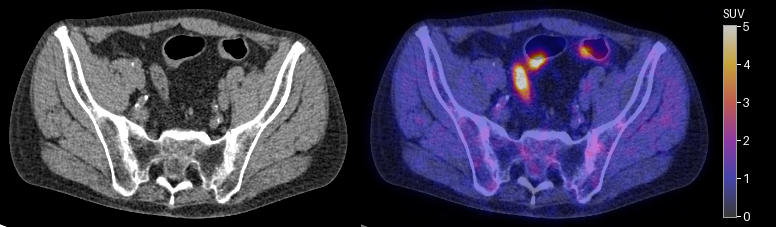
FDG PET/CT, axial slice; left: CT; right: fused PET/CT.
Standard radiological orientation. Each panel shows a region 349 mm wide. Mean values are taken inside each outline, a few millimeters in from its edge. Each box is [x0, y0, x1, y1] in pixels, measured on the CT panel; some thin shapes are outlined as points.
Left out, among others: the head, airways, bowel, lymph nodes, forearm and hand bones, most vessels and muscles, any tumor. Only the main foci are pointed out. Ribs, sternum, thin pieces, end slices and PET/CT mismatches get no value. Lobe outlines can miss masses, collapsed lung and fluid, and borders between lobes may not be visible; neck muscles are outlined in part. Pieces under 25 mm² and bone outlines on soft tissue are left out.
The slice passes through the pelvis.
[{"structure": "left iliac artery", "location": "[219, 78, 225, 88]"}, {"structure": "right iliac artery", "location": "[131, 58, 141, 68]"}, {"structure": "left iliac vein", "location": "[219, 89, 228, 108]"}, {"structure": "right iliac vein", "location": "[136, 69, 144, 88]"}, {"structure": "left deep back muscles", "location": "[179, 189, 207, 205]", "uptake": "SUVmean 0.6"}, {"structure": "right deep back muscles", "location": "[140, 181, 165, 202]", "uptake": "SUVmean 0.7"}, {"structure": "left gluteus maximus", "location": "[242, 157, 308, 197]", "uptake": "SUVmean 0.8"}, {"structure": "right gluteus maximus", "location": "outline 43,144 53,144 98,172 110,185 111,193 100,193 79,180 52,170 40,156", "uptake": "SUVmean 0.8"}, {"structure": "left gluteus medius", "location": "outline 314,69 321,77 324,94 324,120 318,137 249,173 248,165 254,152 299,111 306,80", "uptake": "SUVmean 1.2"}, {"structure": "right gluteus medius", "location": "outline 43,52 50,58 51,80 62,110 98,141 101,153 96,159 80,156 40,127 34,108 34,74 35,64", "uptake": "SUVmean 1.1"}, {"structure": "left gluteus minimus", "location": "outline 302,55 312,63 312,71 304,81 295,110 275,130 266,134 266,126 288,99 294,66", "uptake": "SUVmean 1.1"}, {"structure": "right gluteus minimus", "location": "outline 52,43 58,43 65,80 90,121 87,127 72,116 60,96 51,67", "uptake": "SUVmean 1.0"}, {"structure": "left iliopsoas", "location": "[225, 44, 288, 122]", "uptake": "SUVmean 0.9"}, {"structure": "right iliopsoas", "location": "[75, 38, 135, 110]", "uptake": "SUVmean 0.9"}, {"structure": "left ilium", "location": "outline 297,41 304,50 293,66 287,99 259,134 242,172 238,190 224,202 219,202 214,188 222,179 225,168 228,134 255,117 262,108 273,91 282,64", "uptake": "SUVmean 1.2"}, {"structure": "right ilium", "location": "outline 62,26 78,55 88,90 103,108 122,118 131,176 136,183 135,191 127,196 112,185 105,148 91,117 72,91 62,43 55,36 55,31", "uptake": "SUVmean 1.2"}, {"structure": "sacrum", "location": "[123, 121, 228, 200]", "uptake": "SUVmean 1.1"}]
There is also increased uptake at [154, 67, 165, 89] and [169, 55, 182, 67] (brightest of these: peak above SUV 5, the top of the scale).